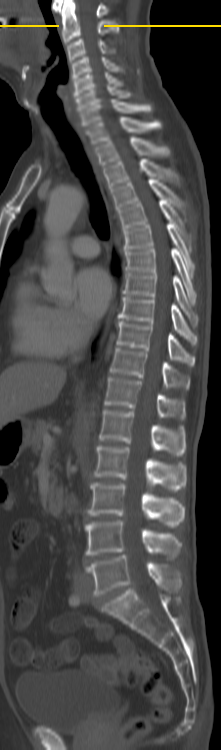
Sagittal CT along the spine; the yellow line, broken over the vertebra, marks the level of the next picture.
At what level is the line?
The slice is at C2.
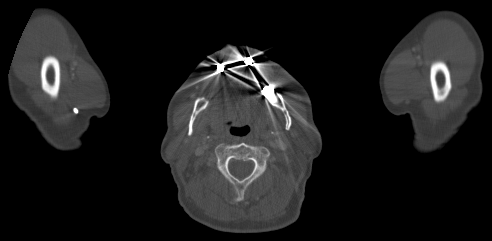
Transverse CT slice, bone window.
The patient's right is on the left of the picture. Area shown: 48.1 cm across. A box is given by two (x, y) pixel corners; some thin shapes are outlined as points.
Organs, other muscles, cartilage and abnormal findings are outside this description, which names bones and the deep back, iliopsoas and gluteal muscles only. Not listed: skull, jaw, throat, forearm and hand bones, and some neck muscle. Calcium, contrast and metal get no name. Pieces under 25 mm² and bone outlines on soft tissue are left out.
Labeled structures:
- C2 vertebra: (215, 142)-(270, 200)
- Left humerus: (430, 59)-(451, 103)
- Right humerus: (40, 55)-(60, 99)